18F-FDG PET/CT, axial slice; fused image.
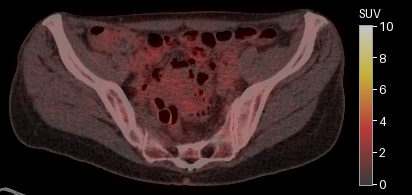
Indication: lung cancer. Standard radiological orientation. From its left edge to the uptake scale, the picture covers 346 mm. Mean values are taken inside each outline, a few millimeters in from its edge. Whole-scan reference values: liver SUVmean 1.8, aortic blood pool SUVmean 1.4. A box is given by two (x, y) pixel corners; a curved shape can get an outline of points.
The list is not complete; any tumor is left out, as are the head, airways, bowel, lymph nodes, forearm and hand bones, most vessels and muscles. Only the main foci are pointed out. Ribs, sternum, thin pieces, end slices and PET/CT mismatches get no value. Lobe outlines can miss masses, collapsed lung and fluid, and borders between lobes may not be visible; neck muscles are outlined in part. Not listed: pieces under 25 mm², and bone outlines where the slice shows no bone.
The slice passes through the pelvis.
Structures:
- Right external iliac artery: (127, 53)-(132, 61)
- Left external iliac vein: (230, 68)-(240, 79)
- Right external iliac vein: (130, 60)-(138, 70)
- Left gluteus maximus: outline (310, 103) (314, 103) (311, 118) (295, 132) (252, 156) (239, 159) (268, 128) (289, 119); mean SUV 0.5
- Right gluteus maximus: outline (38, 97) (75, 109) (103, 123) (135, 148) (146, 162) (133, 161) (101, 142) (51, 124) (34, 105) (34, 99); mean SUV 0.6
- Left gluteus medius: outline (325, 45) (335, 45) (338, 49) (338, 61) (329, 78) (300, 104) (262, 125) (262, 117) (271, 99) (282, 86) (314, 68); mean SUV 0.6
- Right gluteus medius: outline (30, 45) (37, 51) (38, 61) (48, 73) (89, 97) (103, 109) (106, 118) (77, 105) (50, 101) (31, 93) (24, 70) (25, 49); mean SUV 0.7
- Left gluteus minimus: outline (318, 48) (320, 48) (320, 53) (314, 64) (297, 78) (281, 85) (282, 80) (294, 73)
- Right gluteus minimus: outline (42, 34) (49, 36) (60, 61) (89, 86) (92, 93) (65, 81) (44, 61) (41, 55); mean SUV 0.6
- Left iliopsoas muscle: (236, 26)-(304, 82); mean SUV 0.8
- Right iliopsoas muscle: (70, 37)-(129, 81); mean SUV 0.8
- Left iliac bone: outline (305, 13) (317, 14) (326, 20) (315, 33) (311, 53) (294, 72) (272, 86) (254, 130) (238, 149) (233, 132) (236, 103) (248, 86) (277, 73) (299, 52) (305, 38); mean SUV 1.3
- Right iliac bone: outline (53, 14) (60, 16) (64, 36) (78, 59) (94, 74) (115, 83) (123, 91) (134, 113) (135, 124) (143, 134) (140, 144) (131, 144) (125, 138) (98, 91) (74, 75) (62, 61) (53, 34) (42, 22); mean SUV 1.1
- Sacrum: outline (235, 102) (232, 136) (237, 152) (232, 158) (215, 159) (190, 170) (170, 159) (150, 162) (142, 153) (145, 133) (147, 139) (157, 140) (170, 157) (179, 155) (179, 145) (206, 142) (221, 130) (228, 109); mean SUV 1.4